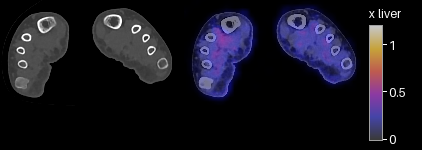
[18F]FDG PET/CT, axial view (bone window); left: CT; right: fused PET/CT.
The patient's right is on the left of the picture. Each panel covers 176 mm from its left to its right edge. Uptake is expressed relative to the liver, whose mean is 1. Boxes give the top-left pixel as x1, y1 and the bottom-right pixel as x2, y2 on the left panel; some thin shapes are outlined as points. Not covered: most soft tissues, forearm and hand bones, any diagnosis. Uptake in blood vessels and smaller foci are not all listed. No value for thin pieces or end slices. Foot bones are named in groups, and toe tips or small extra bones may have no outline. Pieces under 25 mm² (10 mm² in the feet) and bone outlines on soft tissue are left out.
Ankle or foot level.
[{"structure": "left metatarsal bones", "location": "x1=104 y1=15 x2=123 y2=29 and x1=142 y1=33 x2=155 y2=55 and x1=158 y1=58 x2=168 y2=70 and x1=132 y1=24 x2=141 y2=34", "uptake": "mean uptake 0.1 times the liver's"}, {"structure": "right metatarsal bones", "location": "x1=37 y1=16 x2=55 y2=34 and x1=15 y1=76 x2=26 y2=87 and x1=21 y1=33 x2=31 y2=41 and x1=18 y1=58 x2=28 y2=67 and x1=17 y1=45 x2=25 y2=55", "uptake": "mean uptake 0.1 times the liver's"}]